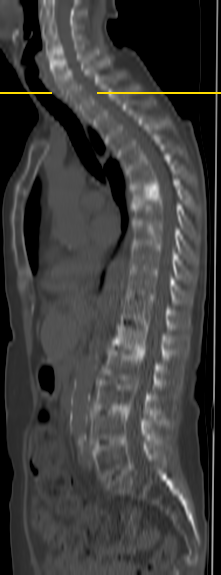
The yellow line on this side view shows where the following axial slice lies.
The line runs through the body of T1.
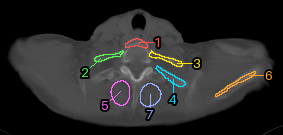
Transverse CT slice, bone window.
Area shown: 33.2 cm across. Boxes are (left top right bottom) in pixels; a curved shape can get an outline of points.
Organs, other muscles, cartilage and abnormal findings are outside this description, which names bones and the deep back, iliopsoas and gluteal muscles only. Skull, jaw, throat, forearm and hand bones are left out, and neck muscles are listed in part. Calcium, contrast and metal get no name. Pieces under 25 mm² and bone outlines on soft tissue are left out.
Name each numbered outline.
1: C7 vertebra
2: right 1st rib
3: left 1st rib
4: left 2nd rib
5: right deep back muscles
6: left scapula
7: left deep back muscles
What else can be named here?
T1 vertebra: (122 50 150 63)
Part of T2: outline 122,66 135,79 149,67 160,75 162,81 146,80 140,86 133,107 132,83 127,78 110,80 113,72
Right 2nd rib: (94 66 116 80)